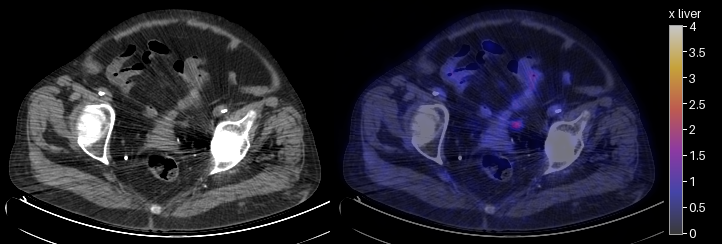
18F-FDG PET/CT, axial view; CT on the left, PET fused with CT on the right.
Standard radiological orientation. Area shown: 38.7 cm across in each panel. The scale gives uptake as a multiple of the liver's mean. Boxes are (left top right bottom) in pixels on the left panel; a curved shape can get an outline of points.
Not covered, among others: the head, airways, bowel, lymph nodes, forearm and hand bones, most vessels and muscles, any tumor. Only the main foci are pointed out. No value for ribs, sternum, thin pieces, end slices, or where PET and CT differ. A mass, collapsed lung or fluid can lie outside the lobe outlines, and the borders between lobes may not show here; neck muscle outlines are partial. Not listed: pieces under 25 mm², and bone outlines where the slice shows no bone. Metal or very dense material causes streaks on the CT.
Pelvis.
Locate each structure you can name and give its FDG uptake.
Anatomy and uptake:
Left external iliac or femoral artery: (221 106 227 112)
Right external iliac or femoral artery: (98 88 105 94)
Left external iliac or femoral vein: (213 106 221 115)
Right external iliac or femoral vein: (104 91 111 100)
Left gluteus maximus: outline 279,167 292,167 296,171 294,181 286,188 224,202 189,216 176,213 176,207 183,201; mean uptake 0.3 times the liver's
Right gluteus maximus: outline 34,152 60,166 94,176 116,187 132,199 133,205 128,208 104,206 71,190 40,180 31,163; mean uptake 0.3 times the liver's
Left gluteus medius: (264 117 299 165); mean uptake 0.3 times the liver's
Right gluteus medius: (27 100 54 151); mean uptake 0.4 times the liver's
Left gluteus minimus: (250 116 276 160); mean uptake 0.3 times the liver's
Right gluteus minimus: (52 106 76 148); mean uptake 0.3 times the liver's
Left iliopsoas: (227 100 267 120)
Right iliopsoas: (72 85 101 103)
Left hip bone: (210 112 254 173); mean uptake 0.2 times the liver's
Right ilium and acetabulum: (78 104 114 164); mean uptake 0.2 times the liver's
Coccyx or lowest sacrum: (151 206 160 212)
Left femur: (212 138 216 152)
Right femur: (77 111 100 138)